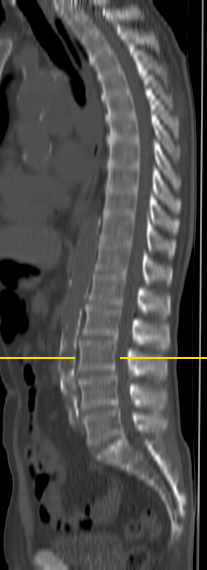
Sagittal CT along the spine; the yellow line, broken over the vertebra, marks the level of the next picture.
The line runs through the body of L3.
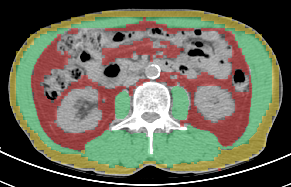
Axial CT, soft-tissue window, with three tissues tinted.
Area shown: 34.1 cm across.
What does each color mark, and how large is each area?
Green: skeletal muscle, 142 cm²
Red: visceral fat, 112 cm²
Yellow: subcutaneous fat, 69 cm²